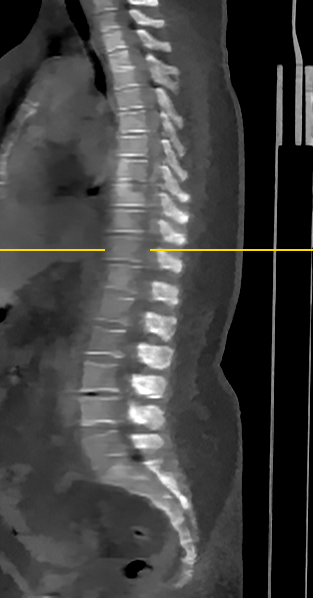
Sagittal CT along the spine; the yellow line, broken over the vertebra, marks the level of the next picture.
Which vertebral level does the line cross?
The line runs through the body of T11.
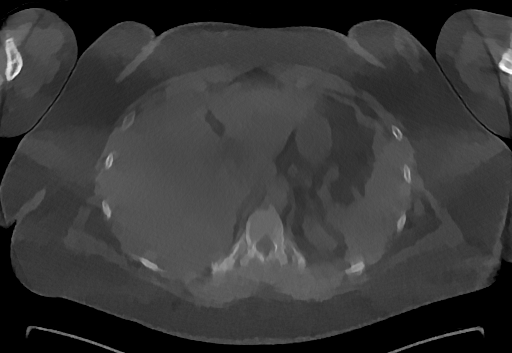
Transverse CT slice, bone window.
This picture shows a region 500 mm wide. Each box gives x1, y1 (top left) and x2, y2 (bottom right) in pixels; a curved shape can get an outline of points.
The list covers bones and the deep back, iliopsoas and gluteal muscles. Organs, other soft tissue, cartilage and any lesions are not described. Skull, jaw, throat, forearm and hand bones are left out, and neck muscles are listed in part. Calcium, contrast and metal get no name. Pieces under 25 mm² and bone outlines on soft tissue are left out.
T11 at x1=241 y1=209 x2=286 y2=269. Left rib 7: x1=392 y1=125 x2=400 y2=140. Left rib 8 at x1=403 y1=165 x2=410 y2=181. Left rib 9 at x1=397 y1=213 x2=405 y2=231. Left rib 10: x1=345 y1=261 x2=364 y2=274. Left rib 11: x1=285 y1=240 x2=305 y2=266. Right rib 7: x1=121 y1=113 x2=134 y2=129. The right rib 8 is at x1=106 y1=153 x2=113 y2=167. Right rib 9: x1=103 y1=201 x2=110 y2=218. The right rib 10 is at x1=138 y1=258 x2=162 y2=271. The right rib 11 is at outline 240,239 245,244 243,253 231,267 214,274 212,264 229,256. Left humerus: x1=499 y1=49 x2=511 y2=74. Right humerus at x1=3 y1=31 x2=22 y2=79. The left paraspinal muscles are at x1=271 y1=267 x2=331 y2=297. Right paraspinal muscles at x1=195 y1=265 x2=260 y2=300.